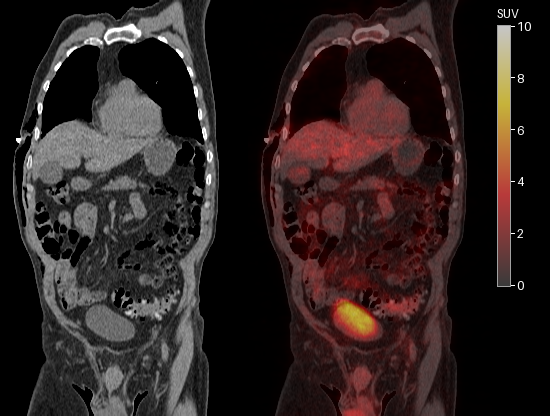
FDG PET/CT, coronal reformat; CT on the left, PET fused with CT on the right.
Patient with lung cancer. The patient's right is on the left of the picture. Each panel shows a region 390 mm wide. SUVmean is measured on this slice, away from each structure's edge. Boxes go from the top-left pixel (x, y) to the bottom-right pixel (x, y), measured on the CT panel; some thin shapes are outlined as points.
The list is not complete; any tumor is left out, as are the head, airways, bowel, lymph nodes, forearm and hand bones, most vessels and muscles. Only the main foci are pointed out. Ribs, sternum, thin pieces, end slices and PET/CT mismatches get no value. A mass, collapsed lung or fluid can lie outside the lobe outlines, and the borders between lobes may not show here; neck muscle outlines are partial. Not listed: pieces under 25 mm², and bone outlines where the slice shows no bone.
The plane lies in the front part of the trunk.
Urinary bladder (88, 311) to (134, 340): peak SUV 7.4 in this picture. The gallbladder is at (39, 161) to (61, 185), SUVmean about 1.5, below the liver. The liver is at (31, 122) to (152, 179), SUVmean about 2.1. The left lower lobe is at (193, 135) to (202, 141). Right middle lobe, (42, 82) to (96, 134), SUVmean about 0.3, well below the liver. Left upper lobe (119, 39) to (201, 136): SUVmean about 0.3, well below the liver. The right upper lobe is at (50, 45) to (98, 85), SUVmean about 0.4, well below the liver. Pancreas, (101, 174) to (145, 190), SUVmean about 1.4, below the liver. Stomach (142, 139) to (176, 175) and (83, 180) to (90, 186): SUVmean about 0.8, well below the liver. Myocardium, (123, 94) to (164, 136), SUVmean about 1.2, below the liver. Left ventricle (131, 99) to (157, 132): SUVmean about 1.5, below the liver. Right ventricle, (99, 82) to (135, 138), SUVmean about 1.6, below the liver. Left external iliac or femoral artery: (161, 339) to (167, 361). Portal and splenic vein at (83, 154) to (90, 158). Pulmonary artery: (120, 79) to (134, 87). The left iliopsoas is at (179, 317) to (187, 340). The sternum is at (104, 24) to (137, 44). The right ribs are at (83, 39) to (90, 44) and (66, 47) to (75, 55) and (54, 62) to (60, 70) and (43, 81) to (49, 91) and (38, 103) to (41, 113) and (34, 127) to (38, 138) and (27, 156) to (30, 166). The left ribs are at (158, 37) to (166, 42) and (177, 51) to (182, 57) and (187, 67) to (192, 76) and (193, 86) to (196, 96) and (198, 109) to (201, 119) and (202, 127) to (206, 138) and (207, 150) to (211, 160) and (207, 174) to (209, 183).
Increased uptake in or close to the urinary bladder lies at (88, 300) to (126, 334); peak SUV 7.4 in this picture.